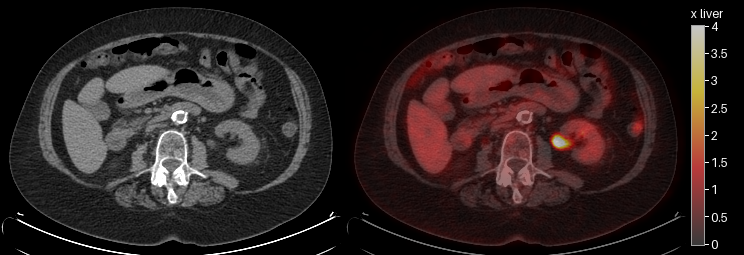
[18F]FDG PET/CT, transverse slice; left: CT; right: fused PET/CT.
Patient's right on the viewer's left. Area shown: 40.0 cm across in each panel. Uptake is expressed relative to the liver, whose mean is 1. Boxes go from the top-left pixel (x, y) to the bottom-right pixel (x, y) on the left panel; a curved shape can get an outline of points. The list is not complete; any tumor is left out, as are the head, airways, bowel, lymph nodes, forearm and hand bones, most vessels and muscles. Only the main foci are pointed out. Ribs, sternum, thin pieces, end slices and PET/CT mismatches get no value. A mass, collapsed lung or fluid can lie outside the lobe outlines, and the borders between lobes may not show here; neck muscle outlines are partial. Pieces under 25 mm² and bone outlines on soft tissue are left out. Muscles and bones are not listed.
Abdominal level.
| Structure | Location | Uptake |
|---|---|---|
| gallbladder | (83, 101) to (109, 120) | mean uptake 0.7 times the liver's |
| left kidney | (215, 120) to (259, 164) | mean uptake 1.0 times the liver's |
| liver | (61, 99) to (107, 173) and (78, 65) to (169, 104) | here 1.0 times the whole liver's mean |
| pancreas | (128, 117) to (148, 129) | - |
| stomach | (123, 67) to (233, 111) | mean uptake 0.6 times the liver's |
| aorta | (172, 111) to (186, 123) | - |
| inferior vena cava | (146, 124) to (159, 130) | - |
Increased uptake in or close to the left kidney lies at (207, 135) to (225, 148); peak above 4 times the liver's mean, the top of the scale.